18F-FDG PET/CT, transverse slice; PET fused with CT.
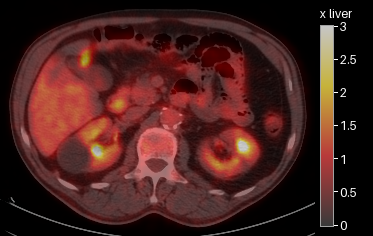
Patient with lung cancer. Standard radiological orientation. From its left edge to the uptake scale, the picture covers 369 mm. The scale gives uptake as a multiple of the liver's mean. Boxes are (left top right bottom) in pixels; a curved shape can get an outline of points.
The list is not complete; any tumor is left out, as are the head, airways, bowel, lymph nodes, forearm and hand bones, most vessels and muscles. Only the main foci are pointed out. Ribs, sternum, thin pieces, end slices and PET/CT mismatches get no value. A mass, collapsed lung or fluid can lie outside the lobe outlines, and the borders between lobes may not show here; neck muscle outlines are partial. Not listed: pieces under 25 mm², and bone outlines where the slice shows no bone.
Abdomen.
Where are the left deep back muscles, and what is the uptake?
At (159 184 223 215); mean uptake 0.3 times the liver's.
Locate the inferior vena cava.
At (126 107 146 119).
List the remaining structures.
Pancreas: (131 75 158 105); mean uptake 0.8 times the liver's
Right kidney: (58 117 120 171)
Vertebra: (125 128 186 190) and (151 193 156 201); mean uptake 1.0 times the liver's
Right ribs: (21 127 28 145) and (59 179 76 189) and (92 184 107 188)
Right deep back muscles: (84 182 149 213); mean uptake 0.3 times the liver's
Gallbladder: (67 60 111 89); mean uptake 0.6 times the liver's
Liver: (27 39 102 156); here 1.1 times the whole liver's mean
Left ribs: (288 134 294 149) and (235 187 254 196) and (209 190 223 194)
Left psoas: (180 142 186 166)
Aorta: (161 108 180 127); mean uptake 1.0 times the liver's
Right psoas: (126 142 133 164)
Left kidney: (196 129 258 178); mean uptake 1.6 times the liver's
Increased uptake in or close to the left kidney lies at (237 139 249 152); peak over 3 x liver, where the scale ends. On PET there is increased uptake at (91 145 102 157), in or next to the right kidney (peak over 3 x liver, where the scale ends).
Further areas of uptake in the abdomen or pelvis: (82 55 87 63); peak uptake 2.4 times the liver's mean.